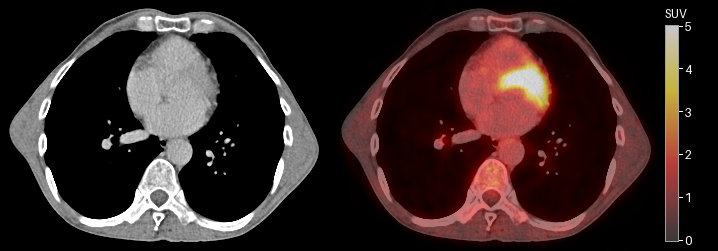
[18F]FDG PET/CT, transverse slice; CT on the left, PET fused with CT on the right.
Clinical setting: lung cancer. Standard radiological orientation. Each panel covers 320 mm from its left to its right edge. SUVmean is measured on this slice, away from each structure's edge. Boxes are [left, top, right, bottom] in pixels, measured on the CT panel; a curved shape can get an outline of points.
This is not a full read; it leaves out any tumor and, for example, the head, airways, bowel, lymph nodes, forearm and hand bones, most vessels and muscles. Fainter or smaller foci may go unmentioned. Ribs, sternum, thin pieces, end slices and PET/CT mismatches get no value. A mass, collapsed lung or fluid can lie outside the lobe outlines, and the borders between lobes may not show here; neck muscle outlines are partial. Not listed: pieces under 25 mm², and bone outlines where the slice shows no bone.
Chest.
Left lower lobe [179, 101, 284, 220]: SUVmean about 0.4. Right lower lobe, [45, 110, 161, 218], SUVmean about 0.4. Right middle lobe [46, 31, 155, 118]: SUVmean about 0.3. The left upper lobe is at [191, 33, 278, 124], SUVmean about 0.3. Myocardium [174, 67, 218, 109]: over SUV 5, where the scale ends. The left atrium is at [147, 99, 204, 135], SUVmean about 1.4. Right atrium, [122, 62, 161, 116], SUVmean about 1.3. The left ventricle is at [170, 82, 201, 103], SUVmean about 2.2. Right ventricle [148, 37, 204, 84]: SUVmean about 1.7. Aorta, [167, 139, 192, 166], SUVmean about 1.4. Left deep back muscles, [162, 216, 199, 238], SUVmean about 0.8. Right deep back muscles [125, 214, 153, 235]: SUVmean about 0.8. Sternum at [154, 16, 191, 31]. The vertebra is at outline 156,159 172,165 178,187 173,200 189,221 180,220 169,207 160,209 170,198 162,189 154,189 149,194 156,209 147,207 132,223 128,220 143,200 139,187 143,174 and [153, 213, 164, 224], SUVmean about 2.0. Right ribs at [51, 60, 72, 87] and [39, 99, 50, 118] and [39, 134, 45, 155] and [46, 168, 58, 200] and outline 137,189 140,190 141,198 125,220 102,226 83,223 82,219 85,217 99,221 123,213 132,205. Left ribs: [259, 59, 279, 84] and [280, 99, 289, 115] and [284, 127, 292, 146] and [271, 159, 283, 193] and outline 179,190 186,206 199,219 226,224 238,221 248,214 250,218 236,229 223,230 202,226 192,221 178,202.